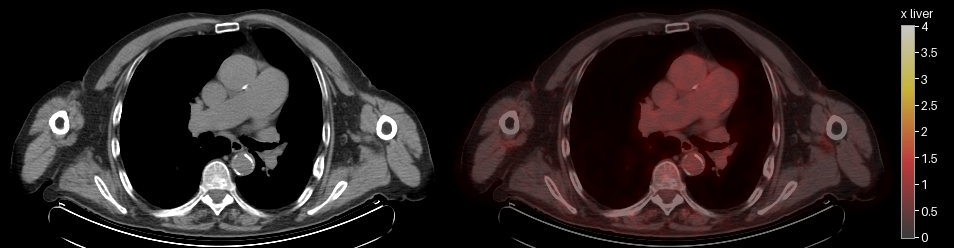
[18F]FDG PET/CT, axial view; CT on the left, PET fused with CT on the right.
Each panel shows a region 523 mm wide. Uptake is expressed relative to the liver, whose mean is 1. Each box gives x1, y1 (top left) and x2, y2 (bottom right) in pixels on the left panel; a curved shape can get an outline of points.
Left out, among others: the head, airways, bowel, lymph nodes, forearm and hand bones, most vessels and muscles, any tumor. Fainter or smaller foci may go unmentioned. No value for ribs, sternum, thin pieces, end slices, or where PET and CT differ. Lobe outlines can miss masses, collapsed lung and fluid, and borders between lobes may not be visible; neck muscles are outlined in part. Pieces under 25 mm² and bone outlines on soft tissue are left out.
Thoracic level.
Outlined structures:
Lower lobe of the left lung: x1=235 y1=153 x2=311 y2=208; about 0.2 x liver
Lower lobe of the right lung: x1=126 y1=137 x2=229 y2=207; about 0.2 x liver
Upper lobe of the left lung: x1=254 y1=29 x2=321 y2=158; about 0.2 x liver
Upper lobe of the right lung: x1=120 y1=32 x2=243 y2=167; about 0.1 x liver
Aorta: x1=219 y1=54 x2=255 y2=89 and x1=231 y1=153 x2=255 y2=175; about 0.7 x liver
Pulmonary artery: x1=192 y1=68 x2=286 y2=130 and x1=266 y1=153 x2=277 y2=166; about 0.7 x liver
Left paraspinal muscles: x1=223 y1=208 x2=252 y2=225; about 0.5 x liver
Right paraspinal muscles: x1=184 y1=208 x2=212 y2=223; about 0.4 x liver
Left humerus: x1=376 y1=115 x2=396 y2=139; about 0.2 x liver
Right humerus: x1=50 y1=110 x2=68 y2=133; about 0.2 x liver
Left scapula: outline 341,181 346,182 346,186 335,198 314,212 308,212 322,204
Right scapula: outline 95,176 101,179 111,196 126,210 125,212 122,212 103,195 97,186
Sternum: x1=215 y1=22 x2=238 y2=32
Vertebrae (parts of two levels): x1=202 y1=162 x2=231 y2=190 and x1=224 y1=195 x2=231 y2=200 and x1=203 y1=196 x2=210 y2=200 and x1=202 y1=199 x2=232 y2=214; about 0.6 x liver
Right ribs: x1=127 y1=54 x2=143 y2=81 and x1=113 y1=103 x2=120 y2=124 and x1=112 y1=140 x2=118 y2=157 and x1=120 y1=172 x2=133 y2=197 and outline 201,187 204,192 190,210 180,215 161,215 161,212 165,210 178,208 190,201 198,194
Left ribs: x1=312 y1=60 x2=327 y2=99 and x1=323 y1=125 x2=329 y2=145 and x1=313 y1=158 x2=323 y2=178 and outline 233,187 236,194 247,205 266,215 257,216 244,210 231,193 and x1=295 y1=188 x2=311 y2=208